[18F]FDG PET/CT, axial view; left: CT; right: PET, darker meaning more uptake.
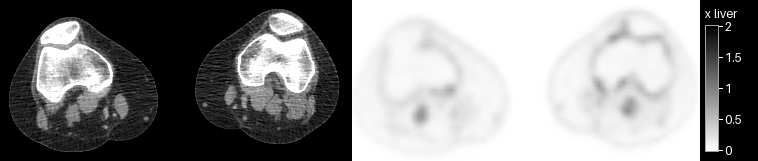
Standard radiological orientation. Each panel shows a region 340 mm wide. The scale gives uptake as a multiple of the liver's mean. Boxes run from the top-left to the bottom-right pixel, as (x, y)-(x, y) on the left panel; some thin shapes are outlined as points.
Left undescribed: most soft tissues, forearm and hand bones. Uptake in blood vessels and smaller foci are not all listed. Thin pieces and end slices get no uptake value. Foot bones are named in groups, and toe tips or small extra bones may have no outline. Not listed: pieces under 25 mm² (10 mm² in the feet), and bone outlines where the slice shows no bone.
Knee region.
Anatomy and uptake:
- Left femur: (237, 34)-(314, 92); mean uptake 0.1 times the liver's
- Right femur: (37, 43)-(111, 102); mean uptake 0.1 times the liver's
- Left patella: (270, 13)-(302, 34); mean uptake 0.1 times the liver's
- Right patella: (41, 21)-(78, 44); mean uptake 0.1 times the liver's